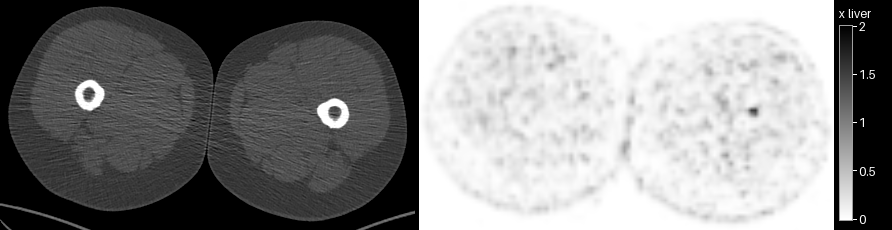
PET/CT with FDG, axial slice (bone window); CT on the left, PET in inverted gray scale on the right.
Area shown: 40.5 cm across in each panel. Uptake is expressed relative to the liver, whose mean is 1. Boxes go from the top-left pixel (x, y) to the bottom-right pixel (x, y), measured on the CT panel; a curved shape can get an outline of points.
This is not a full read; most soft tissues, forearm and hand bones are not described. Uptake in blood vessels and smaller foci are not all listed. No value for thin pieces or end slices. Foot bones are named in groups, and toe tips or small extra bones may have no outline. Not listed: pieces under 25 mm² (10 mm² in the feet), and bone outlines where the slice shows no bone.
Thighs.
Outlined structures:
- Left femur: (316, 97) to (349, 128); mean uptake 0.3 times the liver's
- Right femur: (74, 79) to (105, 111); mean uptake 0.2 times the liver's